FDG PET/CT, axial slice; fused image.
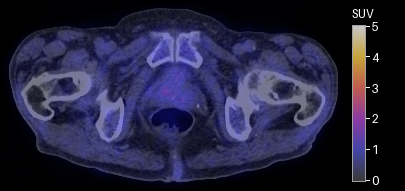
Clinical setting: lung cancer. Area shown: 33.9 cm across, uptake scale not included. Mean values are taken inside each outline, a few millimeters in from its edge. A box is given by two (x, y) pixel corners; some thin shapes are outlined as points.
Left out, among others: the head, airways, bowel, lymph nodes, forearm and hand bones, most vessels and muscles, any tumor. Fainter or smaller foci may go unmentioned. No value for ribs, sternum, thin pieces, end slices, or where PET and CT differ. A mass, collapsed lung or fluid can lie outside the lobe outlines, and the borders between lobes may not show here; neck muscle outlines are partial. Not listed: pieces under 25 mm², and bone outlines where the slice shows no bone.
Pelvis.
Outlined structures:
Left femoral artery: (244, 40)-(256, 51)
Right femoral artery: (95, 38)-(102, 48)
Left femoral vein: (234, 44)-(245, 54)
Right femoral vein: (106, 43)-(111, 48)
Left gluteus maximus: (191, 129)-(308, 168); SUVmean 0.5
Right gluteus maximus: (38, 123)-(157, 168); SUVmean 0.5
Left iliopsoas: (261, 51)-(290, 70); SUVmean 0.5
Right iliopsoas: (63, 49)-(88, 65); SUVmean 0.6
Left acetabulum and ischium: (224, 89)-(257, 140); SUVmean 0.6
Left pubic bone: (175, 32)-(202, 66); SUVmean 1.0
Right ischium: (97, 98)-(123, 140); SUVmean 0.7
Right pubic bone: (147, 32)-(173, 66); SUVmean 0.9
Left femur: (241, 68)-(325, 125); SUVmean 0.3
Right femur: (21, 70)-(92, 120); SUVmean 0.3